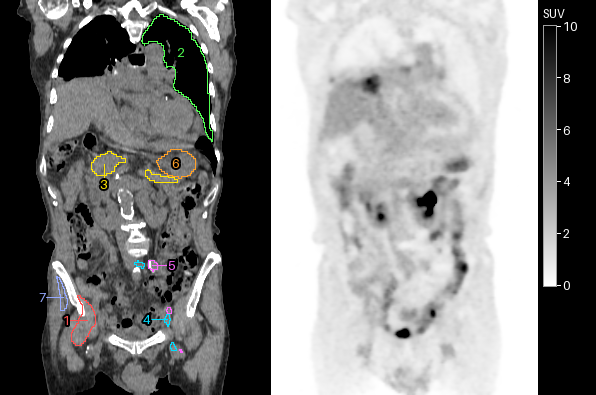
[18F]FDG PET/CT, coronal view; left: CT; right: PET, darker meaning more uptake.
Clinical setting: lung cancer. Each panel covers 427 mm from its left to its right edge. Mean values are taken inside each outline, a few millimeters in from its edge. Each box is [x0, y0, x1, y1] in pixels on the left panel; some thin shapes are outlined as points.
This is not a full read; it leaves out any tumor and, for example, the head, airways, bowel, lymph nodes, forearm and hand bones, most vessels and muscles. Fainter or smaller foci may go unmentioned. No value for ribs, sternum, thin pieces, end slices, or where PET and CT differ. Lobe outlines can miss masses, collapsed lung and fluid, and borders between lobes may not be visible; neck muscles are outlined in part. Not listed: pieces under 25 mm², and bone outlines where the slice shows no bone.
The plane lies in the middle of the trunk.
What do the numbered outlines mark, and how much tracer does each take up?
1: right iliopsoas, SUVmean 1.4
2: left upper lobe, SUVmean 0.8
3: pancreas, SUVmean 2.4 outside the focus
4: left iliac or femoral vein
5: left iliac or femoral artery, SUVmean 2.6
6: stomach, SUVmean 3.6; within 1 cm of its outline or inside it: peak SUV 6.9 in this picture
7: right gluteus minimus, SUVmean 1.3
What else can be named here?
Urinary bladder: [118, 327, 146, 340]; peak above SUV 10, the top of the scale
Gallbladder: [49, 140, 60, 148]
Right kidney: [94, 209, 97, 215]
Liver: [49, 79, 142, 146] and [151, 142, 185, 150]; SUVmean 3.5 away from the focus
Left lower lobe: outline 202,135 206,135 212,146 212,153 216,160 214,173 213,163 208,159 206,151 196,146 197,140
Right upper lobe: [58, 16, 134, 80]; SUVmean 0.8
Spleen: [199, 172, 206, 178]
Myocardium: outline 174,98 180,98 190,105 193,112 193,124 190,131 184,136 169,138 156,132 150,124 150,119 152,118 160,128 167,132 182,132 188,124 188,114 180,104 167,103 167,100 173,100; SUVmean 1.6
Left atrium: [131, 93, 163, 113]; SUVmean 2.9
Right atrium: [120, 105, 147, 132]; SUVmean 2.9
Left ventricle: [152, 104, 187, 132]; SUVmean 2.8
Right ventricle: [147, 130, 154, 134]
Aorta: [117, 186, 132, 218] and [145, 44, 162, 60]; SUVmean 3.1
Right iliac artery: [131, 267, 140, 280]
Right external iliac artery: [93, 298, 98, 313]
Right femoral artery: [86, 346, 92, 354]
Right external iliac or femoral vein: [98, 312, 103, 329]
Right femoral vein: [94, 341, 100, 352]
Right common iliac vein: [126, 262, 132, 268]
Inferior vena cava: [115, 211, 125, 245]; SUVmean 2.9
Portal and splenic vein: [95, 123, 100, 129]
Pulmonary artery: [113, 72, 143, 87] and [148, 67, 163, 80]; SUVmean 3.1
Left deep back muscles: [141, 0, 149, 3]
Right deep back muscles: [114, 0, 124, 3]
Left gluteus medius: [207, 274, 219, 315]; SUVmean 1.1
Right gluteus medius: [53, 291, 57, 304]
Left gluteus minimus: [200, 279, 211, 319]; SUVmean 1.2
Left iliopsoas: [173, 277, 199, 348]; SUVmean 1.4
Left ilium: outline 209,253 218,255 220,261 213,264 208,270 201,283 193,315 188,317 186,313 187,305 203,263; SUVmean 1.3
Left pubic bone: [136, 332, 163, 354]; SUVmean 1.4
Right ilium: outline 54,262 60,263 65,270 74,294 83,307 82,313 79,313 71,303 65,284 53,268; SUVmean 1.4
Right pubic bone: [109, 335, 133, 354]; SUVmean 1.6
Left clavicle: [181, 0, 196, 8]
Right clavicle: [83, 0, 90, 8]
Left humerus: [212, 2, 224, 13]
Right humerus: [38, 0, 67, 18]; SUVmean 0.7
Left scapula: [187, 4, 218, 41] and [213, 0, 226, 4]; SUVmean 0.9
Right scapula: [72, 0, 78, 6]
Vertebrae (parts of five levels): [122, 0, 140, 10] and [137, 4, 155, 17] and [117, 9, 131, 25] and [126, 25, 141, 41] and [123, 223, 144, 241] and [129, 249, 146, 255]; SUVmean 1.6
Right ribs: [105, 9, 115, 15] and [79, 18, 90, 29] and [64, 40, 70, 48] and [57, 54, 62, 62] and [52, 70, 56, 78] and [50, 90, 55, 103] and [47, 118, 52, 132] and [40, 156, 44, 175]
Left ribs: [159, 7, 174, 15] and [144, 21, 147, 27] and [190, 26, 197, 34] and [201, 44, 206, 53] and [207, 63, 212, 73] and [208, 84, 213, 97] and [210, 114, 215, 131] and [215, 151, 218, 161] and [204, 186, 217, 204]
On PET there is increased uptake at [95, 202, 99, 211], in or next to the right kidney (peak SUV 7.0 in this picture).
There is a focus of increased uptake at the edge of the liver (peak SUV 9.8 in this picture), at [89, 74, 108, 94]. Focal uptake over the pancreas, at [163, 177, 172, 187]: peak SUV 6.1 in this picture. A focus of increased uptake lies in the chest, near the midline, next to the pulmonary artery, at [133, 68, 137, 71]; peak SUV 5.2 in this picture.
There is also increased uptake at [185, 260, 195, 280], [157, 307, 164, 317], [159, 232, 168, 238] and [182, 232, 189, 240] (brightest of these: peak above SUV 10, the top of the scale), outside the named organs. Uptake is also increased at [141, 190, 165, 218] and [104, 204, 114, 222] (brightest of these: peak above SUV 10, the top of the scale).